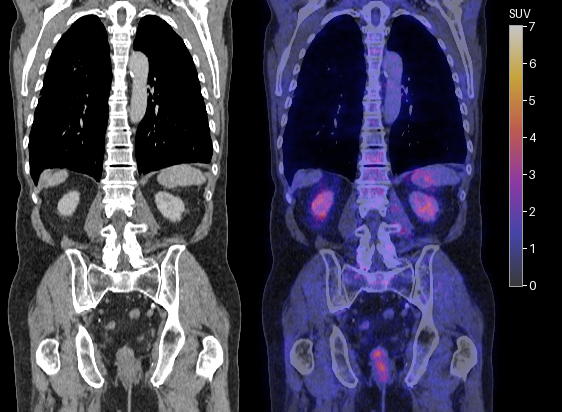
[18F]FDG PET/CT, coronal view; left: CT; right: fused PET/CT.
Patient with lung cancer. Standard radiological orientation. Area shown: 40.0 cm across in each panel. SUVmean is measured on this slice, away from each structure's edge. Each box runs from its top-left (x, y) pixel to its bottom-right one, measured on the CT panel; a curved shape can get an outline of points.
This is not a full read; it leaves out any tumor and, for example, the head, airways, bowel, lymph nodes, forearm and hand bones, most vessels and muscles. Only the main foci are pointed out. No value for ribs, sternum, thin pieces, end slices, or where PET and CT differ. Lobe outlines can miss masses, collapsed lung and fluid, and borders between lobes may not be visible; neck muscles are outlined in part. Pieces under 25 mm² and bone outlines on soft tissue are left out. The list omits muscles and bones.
The plane lies in the back part of the trunk.
Anatomy and uptake:
Left kidney: (154, 191) to (184, 222); mean SUV 2.5
Right kidney: (56, 191) to (79, 214); mean SUV 2.8
Liver: (40, 170) to (67, 186)
Lower lobe of the left lung: (136, 66) to (212, 173); mean SUV 0.3
Lower lobe of the right lung: (28, 79) to (110, 183); mean SUV 0.4
Upper lobe of the left lung: (133, 15) to (196, 76); mean SUV 0.3
Upper lobe of the right lung: (40, 15) to (111, 95); mean SUV 0.4
Spleen: (156, 165) to (205, 186); mean SUV 1.8
Aorta: (128, 52) to (148, 123); mean SUV 1.4